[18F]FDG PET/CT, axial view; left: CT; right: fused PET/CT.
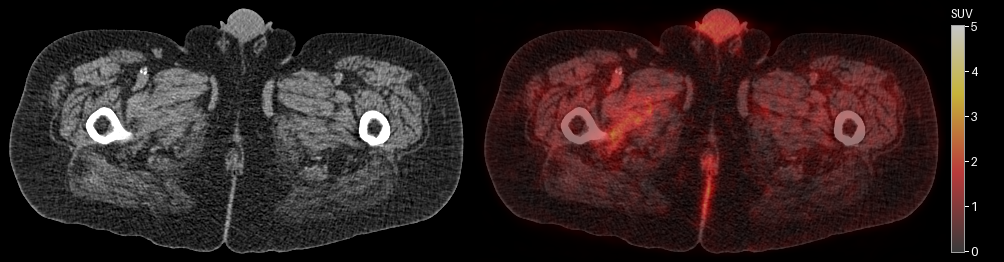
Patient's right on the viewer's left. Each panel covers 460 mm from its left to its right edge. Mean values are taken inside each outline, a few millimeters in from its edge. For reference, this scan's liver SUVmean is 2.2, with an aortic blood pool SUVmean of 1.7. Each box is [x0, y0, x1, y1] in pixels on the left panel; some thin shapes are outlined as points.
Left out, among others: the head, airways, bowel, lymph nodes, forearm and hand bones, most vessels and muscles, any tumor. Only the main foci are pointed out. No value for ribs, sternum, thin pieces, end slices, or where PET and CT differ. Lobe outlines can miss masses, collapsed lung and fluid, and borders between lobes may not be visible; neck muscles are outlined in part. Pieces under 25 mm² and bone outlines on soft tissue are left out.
Upper thighs.
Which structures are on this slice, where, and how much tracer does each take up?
[{"structure": "left gluteus maximus", "location": "[280, 161, 390, 220]", "uptake": "SUVmean 0.4"}, {"structure": "right gluteus maximus", "location": "[77, 158, 189, 211]", "uptake": "SUVmean 0.5"}, {"structure": "left femur", "location": "[359, 110, 389, 145]", "uptake": "SUVmean 0.8"}, {"structure": "right femur", "location": "[86, 107, 131, 143]", "uptake": "SUVmean 0.8"}]